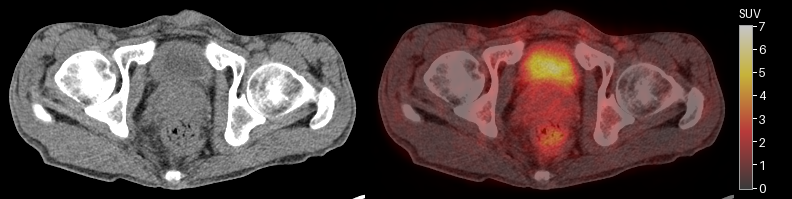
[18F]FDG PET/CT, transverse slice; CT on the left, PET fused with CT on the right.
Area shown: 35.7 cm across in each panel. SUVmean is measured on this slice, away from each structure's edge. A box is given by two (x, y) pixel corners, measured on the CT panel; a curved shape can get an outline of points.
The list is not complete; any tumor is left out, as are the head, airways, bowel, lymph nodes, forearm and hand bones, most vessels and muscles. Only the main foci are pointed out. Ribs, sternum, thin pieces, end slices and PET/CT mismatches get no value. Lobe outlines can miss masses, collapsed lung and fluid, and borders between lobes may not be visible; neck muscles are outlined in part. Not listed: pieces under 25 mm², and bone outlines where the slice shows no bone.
The slice passes through the pelvis.
The urinary bladder is at (150, 43)-(211, 100), peak SUV 5.9 in this picture. Left femoral artery at (255, 40)-(264, 48). Right external iliac or femoral artery at (98, 29)-(107, 37). Left femoral vein: (246, 43)-(256, 50). The right femoral vein is at (108, 34)-(114, 39). Left gluteus maximus outline (298, 129) (333, 131) (333, 134) (316, 147) (278, 154) (236, 170) (214, 174) (197, 171) (201, 161) (242, 151): SUVmean about 0.6. Right gluteus maximus (26, 121)-(151, 177): SUVmean about 0.6. Right gluteus medius (17, 75)-(36, 111): SUVmean about 0.8. The right gluteus minimus is at (35, 89)-(40, 99). Left iliopsoas (269, 41)-(299, 63): SUVmean about 0.6. Right iliopsoas, (61, 29)-(99, 45), SUVmean about 0.7. The left acetabulum, superior pubic ramus and ischium are at outline (209, 43) (244, 58) (237, 93) (264, 112) (264, 122) (250, 129) (244, 144) (231, 145) (226, 140) (229, 89) (234, 82) (234, 72) (231, 68) (218, 70) (206, 59) (203, 52), SUVmean about 1.1. The right acetabulum, superior pubic ramus and ischium are at outline (148, 41) (154, 41) (153, 56) (145, 63) (137, 63) (128, 72) (125, 103) (128, 131) (127, 136) (118, 136) (84, 109) (120, 90) (123, 77) (112, 56) (114, 52) (123, 46), SUVmean about 1.2. The coccyx or lowest sacrum is at (165, 171)-(180, 179). The left femur is at (246, 62)-(334, 128), SUVmean about 0.6. Right femur (55, 50)-(115, 106) and (33, 103)-(51, 122): SUVmean about 0.6.
Increased uptake in or close to the urinary bladder lies at (160, 54)-(201, 81); peak SUV 5.9 in this picture.